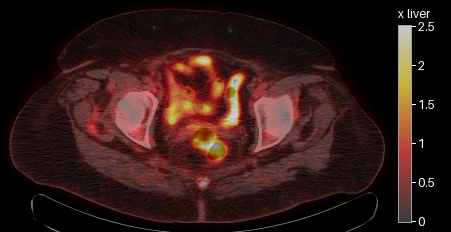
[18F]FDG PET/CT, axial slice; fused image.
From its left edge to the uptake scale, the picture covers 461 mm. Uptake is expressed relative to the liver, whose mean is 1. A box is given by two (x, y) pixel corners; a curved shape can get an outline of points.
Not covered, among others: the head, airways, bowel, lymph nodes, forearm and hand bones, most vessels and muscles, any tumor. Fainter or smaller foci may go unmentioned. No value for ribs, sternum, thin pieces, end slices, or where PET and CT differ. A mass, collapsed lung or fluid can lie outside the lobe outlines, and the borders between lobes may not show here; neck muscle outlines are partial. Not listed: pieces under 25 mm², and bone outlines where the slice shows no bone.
The slice passes through the pelvis.
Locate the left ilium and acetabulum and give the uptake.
At (254, 95)-(292, 151); mean uptake 0.5 times the liver's.
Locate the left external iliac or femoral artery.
At (259, 83)-(266, 89).
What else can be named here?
Right hip bone around the acetabulum: (118, 91)-(157, 147); mean uptake 0.6 times the liver's
Right gluteus minimus: outline (97, 96) (101, 99) (103, 112) (118, 130) (118, 134) (111, 134) (98, 121) (94, 108)
Left iliopsoas: (264, 76)-(303, 97); mean uptake 0.3 times the liver's
Right gluteus maximus: (79, 139)-(182, 196); mean uptake 0.3 times the liver's
Left femur: (267, 110)-(282, 127)
Right external iliac or femoral artery: (143, 77)-(150, 83)
Right iliopsoas: (108, 71)-(144, 90); mean uptake 0.4 times the liver's
Left gluteus minimus: outline (307, 94) (312, 97) (310, 114) (297, 138) (289, 142) (289, 134) (299, 118)
Coccyx or lowest sacrum: (199, 179)-(207, 187)
Left external iliac or femoral vein: (252, 87)-(261, 98)
Right external iliac or femoral vein: (148, 82)-(156, 92)
Left gluteus maximus: outline (324, 142) (328, 146) (327, 158) (318, 168) (300, 169) (285, 180) (251, 193) (229, 196) (218, 193) (219, 188) (233, 178); mean uptake 0.3 times the liver's
Right gluteus medius: (74, 104)-(101, 138); mean uptake 0.5 times the liver's
Left gluteus medius: (297, 99)-(332, 148); mean uptake 0.3 times the liver's
Right femur: (115, 97)-(144, 125)
Further areas of uptake in the abdomen or pelvis: (226, 77)-(240, 123), (200, 140)-(220, 152) and (198, 57)-(209, 63); highest among them: peak above 2.5 times the liver's mean, the top of the scale.